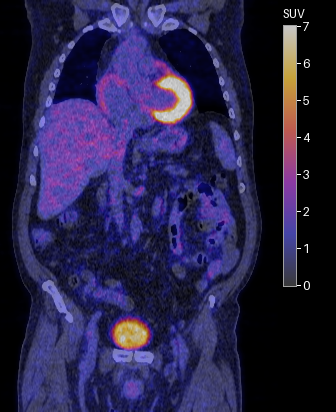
FDG PET/CT, coronal slice; fused image.
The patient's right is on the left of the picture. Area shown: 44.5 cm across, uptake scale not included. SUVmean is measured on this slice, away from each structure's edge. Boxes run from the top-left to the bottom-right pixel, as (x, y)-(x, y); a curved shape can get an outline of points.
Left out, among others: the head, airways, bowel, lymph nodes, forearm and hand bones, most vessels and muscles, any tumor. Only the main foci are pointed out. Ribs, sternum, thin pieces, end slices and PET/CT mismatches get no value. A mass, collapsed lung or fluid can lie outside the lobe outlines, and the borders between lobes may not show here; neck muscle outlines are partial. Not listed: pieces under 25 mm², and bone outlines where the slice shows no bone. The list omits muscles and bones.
The plane lies in the middle of the trunk.
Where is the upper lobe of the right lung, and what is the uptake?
At (62, 30)-(108, 72); mean SUV 0.5.
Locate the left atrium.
At (144, 103)-(148, 109).
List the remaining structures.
Right external iliac or femoral artery: (87, 311)-(100, 336)
Right external iliac or femoral vein: (85, 326)-(98, 364); mean SUV 1.3
Pancreas: (169, 169)-(188, 175)
Middle lobe of the right lung: (54, 69)-(95, 104); mean SUV 0.5
Right femoral artery: (80, 361)-(84, 366)
Right atrium: (97, 75)-(143, 124); mean SUV 1.7
Aorta: (113, 36)-(147, 96) and (130, 213)-(139, 241); mean SUV 1.6
Left ventricle: (143, 84)-(183, 117); mean SUV 4.0
Spleen: (210, 122)-(235, 169); mean SUV 1.4
Bladder: (113, 322)-(146, 349); peak above the display maximum of SUV 7
Left external iliac or femoral artery: (177, 333)-(187, 359)
Upper lobe of the left lung: (160, 30)-(225, 111); mean SUV 0.4
Left femoral vein: (171, 343)-(178, 360)
IVC: (107, 124)-(133, 231); mean SUV 1.7
Liver: (37, 99)-(113, 220); mean SUV 2.0
Portal or splenic vein: (163, 165)-(175, 169)
Pulmonary artery: (138, 56)-(156, 74); mean SUV 1.6
Lower lobe of the left lung: (214, 109)-(227, 115)
Heart muscle: outline (163, 77) (178, 77) (186, 82) (192, 96) (192, 108) (188, 115) (176, 123) (158, 123) (151, 119) (151, 114) (158, 118) (170, 118) (184, 108) (184, 97) (178, 85) (174, 83) (157, 85) (158, 79); above the display maximum of SUV 7
Stomach with its contents: (144, 127)-(187, 153); mean SUV 1.6
A focus of increased uptake lies in the chest, left of the midline, at (159, 62)-(169, 70); SUV up to 3.3 here.